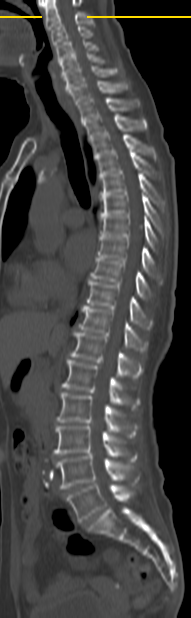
The yellow line on this side view shows where the following axial slice lies.
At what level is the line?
Level: C2.
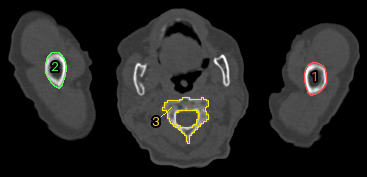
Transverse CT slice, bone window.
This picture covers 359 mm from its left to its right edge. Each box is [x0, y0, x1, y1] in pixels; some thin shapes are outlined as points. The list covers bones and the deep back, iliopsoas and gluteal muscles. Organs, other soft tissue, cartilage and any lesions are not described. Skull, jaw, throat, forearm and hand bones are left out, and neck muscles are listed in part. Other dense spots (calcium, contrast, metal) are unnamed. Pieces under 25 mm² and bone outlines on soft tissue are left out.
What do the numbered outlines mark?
1: left humerus
2: right humerus
3: C2 vertebra